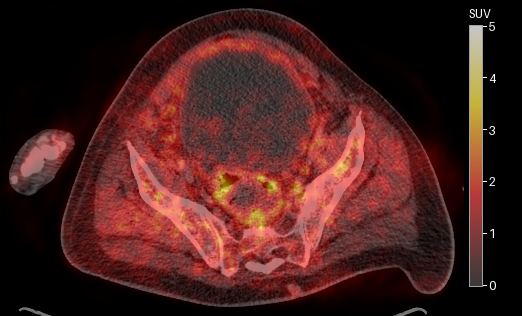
PET/CT with FDG, axial view; PET fused with CT.
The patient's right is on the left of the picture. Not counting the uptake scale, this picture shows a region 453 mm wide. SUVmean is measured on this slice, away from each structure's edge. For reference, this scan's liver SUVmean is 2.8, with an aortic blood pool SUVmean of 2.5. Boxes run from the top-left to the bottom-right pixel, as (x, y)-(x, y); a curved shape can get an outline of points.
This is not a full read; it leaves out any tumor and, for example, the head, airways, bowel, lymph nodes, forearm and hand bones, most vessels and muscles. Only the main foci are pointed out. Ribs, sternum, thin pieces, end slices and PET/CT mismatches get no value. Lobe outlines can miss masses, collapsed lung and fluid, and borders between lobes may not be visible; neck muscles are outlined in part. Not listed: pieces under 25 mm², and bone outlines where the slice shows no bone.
Pelvic level.
The left iliac artery is at (316, 126)-(324, 139). Right iliac artery at (177, 159)-(184, 169). Left iliac vein at (305, 140)-(315, 164). The right iliac vein is at (183, 166)-(193, 182). Left deep back muscles: (283, 268)-(290, 273). Right deep back muscles at (236, 270)-(256, 281). Left gluteus maximus outline (405, 210) (412, 211) (415, 217) (412, 241) (368, 247) (319, 269) (311, 266) (314, 257) (333, 247) (349, 231): SUVmean about 0.7. The right gluteus maximus is at outline (109, 239) (134, 240) (156, 250) (179, 254) (215, 270) (224, 282) (217, 286) (179, 273) (120, 261) (103, 250) (103, 242), SUVmean about 1.1. Left gluteus medius, (340, 123)-(408, 224), SUVmean about 1.2. Right gluteus medius, outline (106, 162) (113, 166) (119, 196) (132, 210) (168, 233) (182, 237) (181, 246) (141, 235) (109, 235) (99, 229) (95, 222) (95, 200) (100, 170), SUVmean about 1.5. Left gluteus minimus, outline (369, 122) (379, 123) (375, 169) (355, 192) (346, 193) (349, 183) (365, 162) (366, 126), SUVmean about 1.4. The right gluteus minimus is at outline (119, 153) (127, 160) (136, 190) (167, 217) (170, 225) (162, 224) (129, 201) (115, 173) (114, 157), SUVmean about 1.3. Left iliopsoas, (313, 110)-(356, 170), SUVmean about 1.5. Right iliopsoas (137, 145)-(184, 193): SUVmean about 1.4. Left ilium, outline (360, 111) (364, 130) (361, 167) (325, 220) (316, 246) (309, 246) (303, 229) (306, 191) (316, 177) (340, 158), SUVmean about 1.8. The right ilium is at outline (128, 142) (166, 190) (204, 208) (205, 218) (218, 245) (213, 264) (206, 262) (194, 243) (170, 218) (143, 198) (132, 172), SUVmean about 1.7. Sacrum (206, 205)-(310, 275): SUVmean about 1.7.